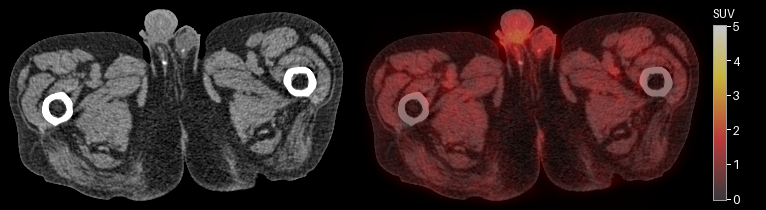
18F-FDG PET/CT, transverse slice; left: CT; right: fused PET/CT.
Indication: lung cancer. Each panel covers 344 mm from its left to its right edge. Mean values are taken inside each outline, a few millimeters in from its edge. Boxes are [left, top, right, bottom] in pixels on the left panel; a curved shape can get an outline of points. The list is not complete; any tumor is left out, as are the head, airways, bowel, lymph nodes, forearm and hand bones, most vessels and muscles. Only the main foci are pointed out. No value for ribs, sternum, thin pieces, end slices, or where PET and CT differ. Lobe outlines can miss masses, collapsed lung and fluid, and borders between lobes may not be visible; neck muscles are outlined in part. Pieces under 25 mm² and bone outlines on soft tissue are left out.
Upper thighs.
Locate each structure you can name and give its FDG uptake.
[{"structure": "left gluteus maximus", "location": "[281, 115, 308, 159]", "uptake": "SUVmean 0.6"}, {"structure": "right gluteus maximus", "location": "[47, 143, 121, 187]", "uptake": "SUVmean 0.8"}, {"structure": "left femur", "location": "[284, 66, 316, 96]", "uptake": "SUVmean 0.5"}, {"structure": "right femur", "location": "[42, 92, 72, 125]", "uptake": "SUVmean 0.5"}]